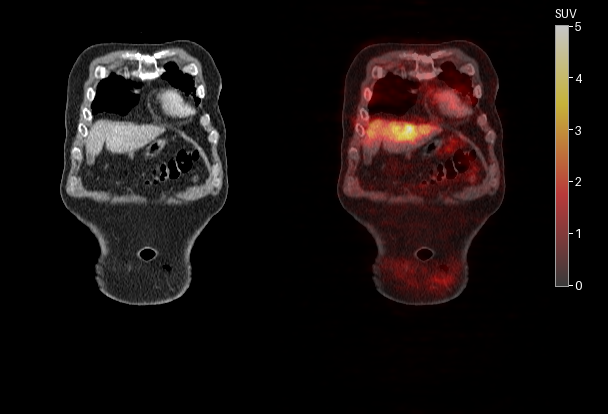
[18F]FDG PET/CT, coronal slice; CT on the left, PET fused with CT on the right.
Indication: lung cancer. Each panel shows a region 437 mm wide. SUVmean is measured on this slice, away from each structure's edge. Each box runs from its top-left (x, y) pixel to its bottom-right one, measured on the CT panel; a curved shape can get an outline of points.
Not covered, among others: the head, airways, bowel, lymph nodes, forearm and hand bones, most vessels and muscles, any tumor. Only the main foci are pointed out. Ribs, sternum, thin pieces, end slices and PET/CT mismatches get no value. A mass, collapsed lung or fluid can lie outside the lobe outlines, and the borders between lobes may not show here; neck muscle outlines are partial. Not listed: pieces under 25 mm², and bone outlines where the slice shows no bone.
The plane lies in the front part of the trunk.
Liver (86, 120) to (163, 156): SUVmean about 1.9 outside the focus. Right middle lobe (91, 86) to (137, 115): SUVmean about 0.4. The left upper lobe is at (162, 64) to (194, 95). Right upper lobe: (99, 75) to (126, 91). Stomach: (146, 139) to (165, 154). The right ventricle is at (159, 92) to (192, 117), SUVmean about 1.4. Sternum at (138, 54) to (157, 78). Right ribs: (95, 67) to (103, 76) and (88, 88) to (94, 98) and (83, 109) to (90, 119) and (79, 124) to (87, 134). Left ribs: (193, 66) to (196, 74) and (199, 86) to (203, 96).
A focus of increased uptake lies in the liver, at (129, 126) to (134, 132); peak SUV 4.8 in this picture.